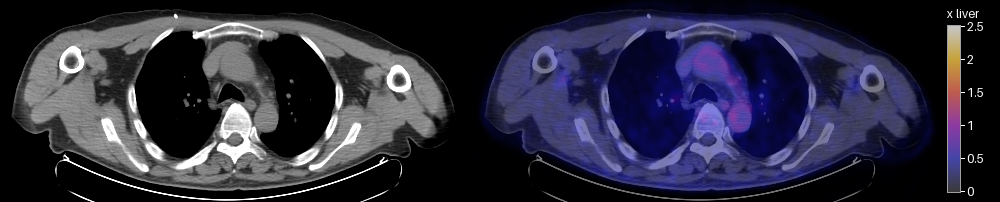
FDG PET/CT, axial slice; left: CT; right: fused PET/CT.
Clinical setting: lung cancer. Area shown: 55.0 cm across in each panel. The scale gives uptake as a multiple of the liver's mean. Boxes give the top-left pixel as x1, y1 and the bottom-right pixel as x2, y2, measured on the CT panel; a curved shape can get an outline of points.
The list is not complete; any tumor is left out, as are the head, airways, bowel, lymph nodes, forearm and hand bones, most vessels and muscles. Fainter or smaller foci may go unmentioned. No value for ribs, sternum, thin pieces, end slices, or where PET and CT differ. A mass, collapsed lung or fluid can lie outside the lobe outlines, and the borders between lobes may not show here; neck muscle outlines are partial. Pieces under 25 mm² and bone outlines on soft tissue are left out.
The slice passes through the chest.
Lower lobe of the left lung, x1=260 y1=130 x2=312 y2=156, about 0.3 x liver. The lower lobe of the right lung is at x1=163 y1=129 x2=212 y2=157. Upper lobe of the left lung x1=260 y1=35 x2=335 y2=143: about 0.2 x liver. The upper lobe of the right lung is at x1=136 y1=33 x2=219 y2=148, about 0.3 x liver. Aorta, x1=222 y1=51 x2=254 y2=80 and x1=254 y1=103 x2=278 y2=132, about 0.7 x liver. Left paraspinal muscles x1=239 y1=154 x2=267 y2=172: about 0.2 x liver. Right paraspinal muscles x1=201 y1=154 x2=230 y2=173: about 0.4 x liver. The left humerus is at x1=387 y1=65 x2=410 y2=91, about 0.2 x liver. Right humerus x1=60 y1=46 x2=83 y2=72: about 0.2 x liver. The left scapula is at outline 356,123 360,127 353,142 343,145 321,166 311,169 311,165 323,161 344,141 352,126. Right scapula at outline 105,118 110,120 118,138 128,147 136,160 147,167 145,171 129,159 117,142 108,139 102,125 102,120. The sternum is at x1=206 y1=22 x2=263 y2=37. The vertebra is at x1=217 y1=108 x2=263 y2=161, about 0.4 x liver. Right ribs at x1=152 y1=29 x2=171 y2=47 and x1=129 y1=87 x2=135 y2=111 and x1=135 y1=120 x2=145 y2=137 and outline 214,143 205,158 199,163 184,168 177,167 and x1=147 y1=144 x2=162 y2=159. Left ribs at x1=302 y1=36 x2=324 y2=61 and x1=335 y1=84 x2=341 y2=108 and x1=324 y1=115 x2=336 y2=138 and x1=250 y1=129 x2=258 y2=140 and x1=293 y1=149 x2=316 y2=163.